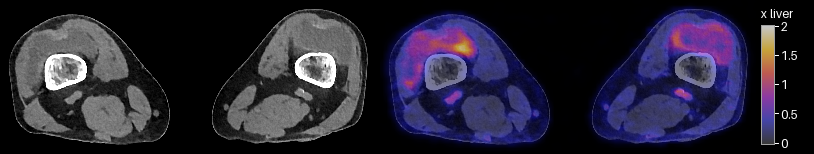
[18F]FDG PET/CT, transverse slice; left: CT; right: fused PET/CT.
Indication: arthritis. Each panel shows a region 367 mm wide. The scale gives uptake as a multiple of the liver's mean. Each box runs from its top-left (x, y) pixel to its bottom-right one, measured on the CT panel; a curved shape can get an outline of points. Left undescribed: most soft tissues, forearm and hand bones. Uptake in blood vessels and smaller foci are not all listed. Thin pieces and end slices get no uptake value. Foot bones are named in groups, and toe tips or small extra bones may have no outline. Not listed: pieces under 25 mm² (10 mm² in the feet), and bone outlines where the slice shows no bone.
Thigh level.
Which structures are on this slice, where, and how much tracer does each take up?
On this slice:
Left femur: (294, 51) to (336, 87); about 0.1 x liver
Right femur: (44, 52) to (86, 90); about 0.1 x liver
Increased uptake in the right thigh, next to the right femur covers (32, 30) to (94, 56) (up to 1.8 x liver). There is a focus of increased uptake in the left thigh, next to the left femur (up to 1.2 x liver), at (290, 24) to (316, 50). There is a focus of increased uptake in the right thigh, next to the right femur (up to 1.0 x liver), at (36, 64) to (41, 72). A focus of increased uptake lies in the left thigh, next to the left femur, at (334, 54) to (344, 62); up to 0.9 x liver. Blood vessels and other physiologic uptake can look like this, as can disease.